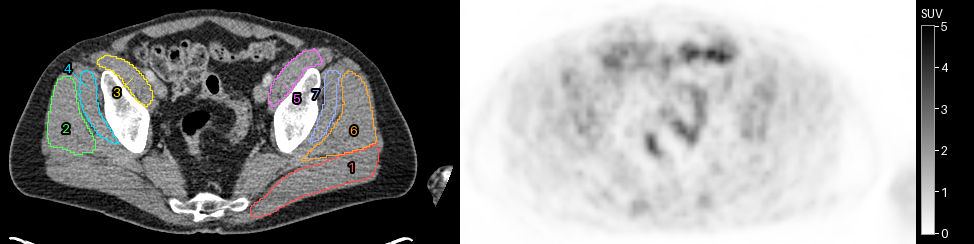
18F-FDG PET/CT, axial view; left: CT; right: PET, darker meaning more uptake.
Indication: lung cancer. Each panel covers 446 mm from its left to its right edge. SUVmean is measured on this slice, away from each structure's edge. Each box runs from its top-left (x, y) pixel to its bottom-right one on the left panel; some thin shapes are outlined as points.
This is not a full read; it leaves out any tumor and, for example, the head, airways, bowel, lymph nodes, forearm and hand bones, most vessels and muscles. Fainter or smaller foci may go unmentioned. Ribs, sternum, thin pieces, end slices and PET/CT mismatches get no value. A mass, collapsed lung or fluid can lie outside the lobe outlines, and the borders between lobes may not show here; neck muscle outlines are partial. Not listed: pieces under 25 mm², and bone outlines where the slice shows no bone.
The slice passes through the pelvis.
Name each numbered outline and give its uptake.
1: left gluteus maximus, mean SUV 0.5
2: right gluteus medius, mean SUV 0.7
3: right iliopsoas muscle, mean SUV 1.0
4: right gluteus minimus, mean SUV 1.0
5: left iliopsoas muscle, mean SUV 0.9
6: left gluteus medius, mean SUV 0.6
7: left gluteus minimus, mean SUV 0.8
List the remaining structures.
Left external iliac artery: (264, 73) to (273, 84)
Right external iliac artery: (145, 70) to (155, 81)
Left external iliac vein: (253, 82) to (267, 101)
Right external iliac vein: (153, 81) to (166, 97)
Right gluteus maximus: outline (51, 147) (143, 179) (161, 195) (172, 214) (167, 218) (157, 217) (126, 198) (54, 177) (48, 164); mean SUV 0.6
Left iliac bone: (274, 68) to (320, 152); mean SUV 1.4
Right iliac bone: (100, 70) to (149, 152); mean SUV 1.4
Sacrum: (170, 193) to (247, 220); mean SUV 0.9